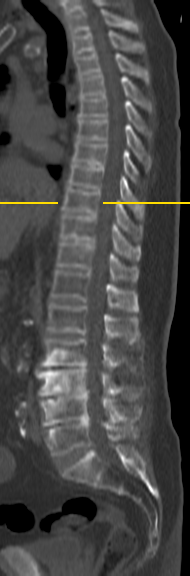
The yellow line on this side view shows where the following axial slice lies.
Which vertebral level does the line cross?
The line runs through the body of T9.
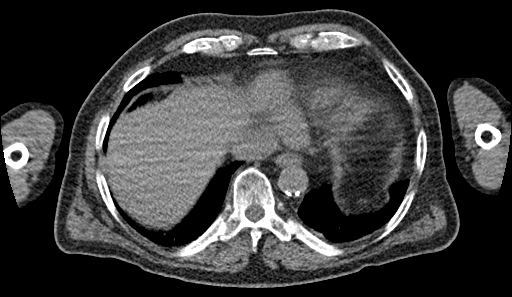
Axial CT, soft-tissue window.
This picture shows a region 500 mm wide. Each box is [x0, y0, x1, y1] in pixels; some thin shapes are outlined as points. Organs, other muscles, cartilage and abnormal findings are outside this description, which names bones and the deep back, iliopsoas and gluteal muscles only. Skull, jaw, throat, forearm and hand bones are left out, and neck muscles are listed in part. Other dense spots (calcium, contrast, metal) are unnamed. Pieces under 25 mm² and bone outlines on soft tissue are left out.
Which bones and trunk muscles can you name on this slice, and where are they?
[{"structure": "part of T8", "location": "[251, 229, 260, 245]"}, {"structure": "T9 vertebra", "location": "[221, 169, 290, 239]"}, {"structure": "left 6th rib", "location": "[385, 63, 411, 100]"}, {"structure": "left 7th rib", "location": "[417, 131, 425, 174]"}, {"structure": "left 8th rib", "location": "outline 409,195 411,195 410,204 397,224 388,233 375,241 385,233 386,226 397,213 401,203"}, {"structure": "left 9th rib", "location": "outline 288,218 321,243 337,251 336,253 323,253 298,238 292,232 287,222 and [278, 203, 282, 209]"}, {"structure": "right 6th rib", "location": "[123, 68, 148, 91]"}, {"structure": "right 7th rib", "location": "[97, 117, 108, 148]"}, {"structure": "right 8th rib", "location": "[97, 175, 120, 222]"}, {"structure": "right 9th rib", "location": "outline 228,205 230,211 227,212 221,233 199,250 181,253 197,241 225,212"}, {"structure": "sternum", "location": "[250, 48, 274, 54]"}, {"structure": "left humerus", "location": "[475, 123, 500, 149]"}, {"structure": "right humerus", "location": "[4, 143, 28, 168]"}, {"structure": "left deep back muscles", "location": "[261, 234, 311, 265]"}, {"structure": "right deep back muscles", "location": "[204, 234, 250, 265]"}]